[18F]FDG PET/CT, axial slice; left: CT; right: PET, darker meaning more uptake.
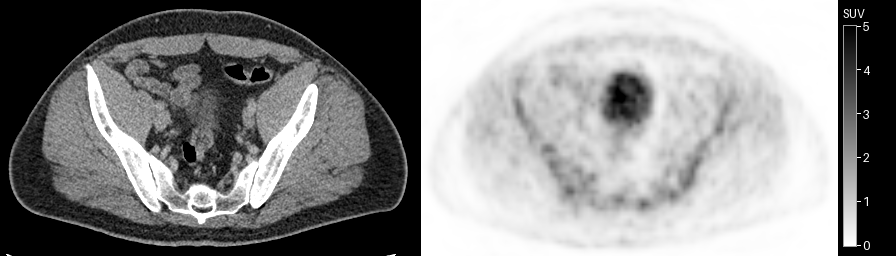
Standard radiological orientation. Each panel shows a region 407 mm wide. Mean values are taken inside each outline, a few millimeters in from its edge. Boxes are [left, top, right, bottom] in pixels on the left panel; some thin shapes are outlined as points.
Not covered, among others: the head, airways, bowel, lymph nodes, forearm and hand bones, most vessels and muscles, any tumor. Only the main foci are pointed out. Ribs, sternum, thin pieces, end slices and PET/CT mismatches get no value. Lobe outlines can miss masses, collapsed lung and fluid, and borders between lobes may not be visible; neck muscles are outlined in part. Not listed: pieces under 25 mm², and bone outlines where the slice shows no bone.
The slice passes through the pelvis.
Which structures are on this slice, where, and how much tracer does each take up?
Outlined structures:
Left iliac artery: [248, 97, 255, 110]
Right iliac artery: [154, 101, 162, 110]
Left iliac vein: [243, 107, 255, 127]
Right iliac vein: [154, 110, 168, 129]
Right paraspinal muscles: [171, 214, 195, 223]
Left gluteus maximus: outline 346,171 358,171 359,174 356,186 347,192 299,207 267,223 257,221 260,211 285,191 307,187; mean SUV 0.5
Right gluteus maximus: [52, 168, 147, 221]; mean SUV 0.5
Left gluteus medius: [285, 87, 365, 183]; mean SUV 0.8
Right gluteus medius: [45, 85, 127, 186]; mean SUV 0.9
Left gluteus minimus: outline 328,84 338,89 327,126 313,146 299,150 300,141 316,118 319,90; mean SUV 1.1
Right gluteus minimus: outline 77,76 84,77 88,110 115,154 113,158 92,143 83,129 72,96 72,82; mean SUV 1.1
Left iliopsoas muscle: [256, 62, 313, 135]; mean SUV 1.0
Right iliopsoas muscle: [97, 65, 152, 138]; mean SUV 1.1
Left iliac bone: outline 311,84 316,85 312,124 290,153 272,192 254,207 249,203 249,194 257,162 271,139 290,120; mean SUV 1.9
Right iliac bone: outline 88,65 98,79 111,120 148,154 158,210 149,209 143,203 119,154 100,132 92,116; mean SUV 1.9
Sacrum: outline 151,157 170,171 173,189 179,194 184,194 194,185 204,185 227,196 236,186 239,174 255,162 247,203 233,213 206,217 202,223 192,213 171,210 157,197 157,182 149,163; mean SUV 1.8
There is increased uptake at [190, 76, 214, 117] and [207, 78, 222, 93] (brightest of these: peak above the display maximum of SUV 5).